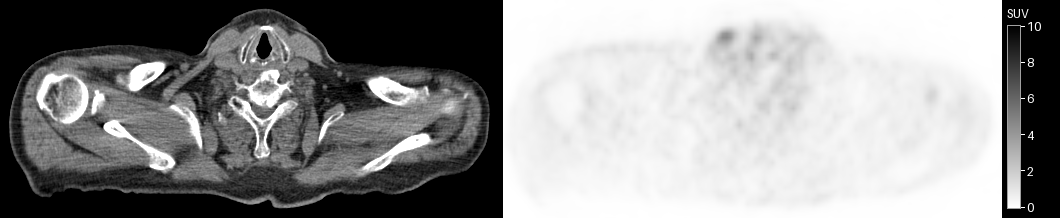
18F-FDG PET/CT, axial view; CT on the left, PET in inverted gray scale on the right.
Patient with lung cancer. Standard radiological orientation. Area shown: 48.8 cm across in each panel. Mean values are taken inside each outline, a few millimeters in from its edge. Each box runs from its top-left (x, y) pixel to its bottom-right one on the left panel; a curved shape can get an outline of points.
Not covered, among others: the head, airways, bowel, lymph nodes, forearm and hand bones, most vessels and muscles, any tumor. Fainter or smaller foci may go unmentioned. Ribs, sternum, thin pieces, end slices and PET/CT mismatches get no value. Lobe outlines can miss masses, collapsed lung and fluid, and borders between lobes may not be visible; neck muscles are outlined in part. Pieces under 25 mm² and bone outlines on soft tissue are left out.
The slice passes through the lower neck.
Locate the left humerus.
At (444, 106) to (449, 112).
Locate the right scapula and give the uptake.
Outline (110, 120) (116, 120) (136, 140) (168, 155) (173, 164) (165, 168) (151, 167) (149, 156) (142, 148) (104, 129) (104, 124) and outline (170, 106) (173, 109) (186, 111) (183, 112) (186, 114) (188, 112) (195, 117) (200, 131) (201, 148) (193, 136) (189, 123) (181, 115) (167, 108) and (91, 89) to (109, 113); SUVmean 0.8.
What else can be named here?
Left clavicle: (369, 78) to (428, 105); SUVmean 0.6
Left scapula: outline (421, 133) (435, 140) (400, 153) (382, 167) (365, 168) (406, 138) and (433, 89) to (457, 121); SUVmean 0.8
Cervical vertebrae (parts of two levels): (236, 70) to (291, 103) and outline (232, 96) (248, 103) (249, 109) (259, 119) (269, 118) (287, 101) (297, 103) (266, 133) (269, 154) (265, 157) (256, 157) (255, 129) (246, 118) (236, 114) (229, 103) and (267, 100) to (275, 106); SUVmean 1.1
Right humerus: (37, 74) to (88, 122); SUVmean 0.5
Left deep back muscles (part): (271, 117) to (297, 156); SUVmean 0.9
Right clavicle: (115, 63) to (163, 90); SUVmean 0.6
Right deep back muscles (part): (223, 117) to (251, 156); SUVmean 1.0
Focal uptake in the lower neck, far right of the midline, at (217, 32) to (228, 41): peak SUV 4.5 in this picture.